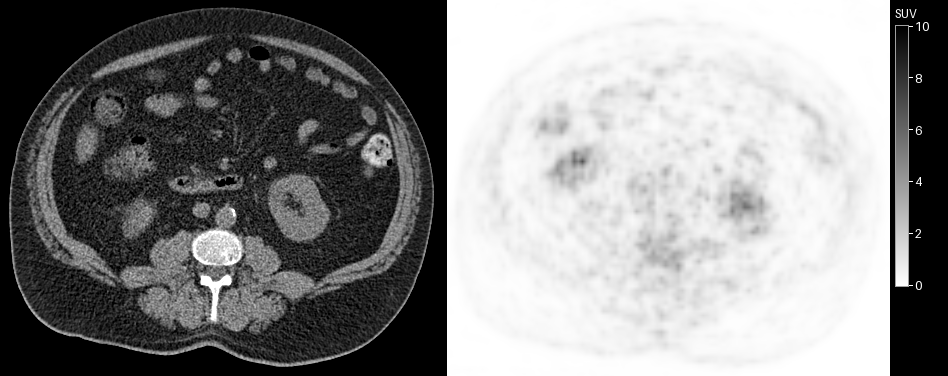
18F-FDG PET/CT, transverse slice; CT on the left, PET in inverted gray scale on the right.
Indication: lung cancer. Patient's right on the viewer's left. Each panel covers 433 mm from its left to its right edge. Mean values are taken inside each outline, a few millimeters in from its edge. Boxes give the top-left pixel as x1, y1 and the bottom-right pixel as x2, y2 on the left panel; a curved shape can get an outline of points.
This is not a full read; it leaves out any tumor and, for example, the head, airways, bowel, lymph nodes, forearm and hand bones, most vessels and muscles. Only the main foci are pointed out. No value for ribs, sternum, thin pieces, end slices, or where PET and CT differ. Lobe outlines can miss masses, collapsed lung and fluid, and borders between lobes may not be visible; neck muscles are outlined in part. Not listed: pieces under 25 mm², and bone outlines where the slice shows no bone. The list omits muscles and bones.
The slice passes through the abdomen.
Outlined structures:
Left kidney: x1=268 y1=175 x2=329 y2=240; mean SUV 2.2
Right kidney: x1=125 y1=206 x2=152 y2=236
Liver: x1=76 y1=126 x2=96 y2=162
Pancreas: x1=191 y1=166 x2=199 y2=171
Aorta: x1=214 y1=206 x2=235 y2=227; mean SUV 1.8
IVC: x1=193 y1=203 x2=210 y2=217
On PET there is increased uptake at x1=284 y1=207 x2=287 y2=213 and x1=292 y1=197 x2=306 y2=209, in or next to the left kidney (highest among them: SUV up to 5.5 here).
Further areas of uptake in the abdomen or pelvis: x1=124 y1=152 x2=138 y2=165; SUV up to 6.8 here.